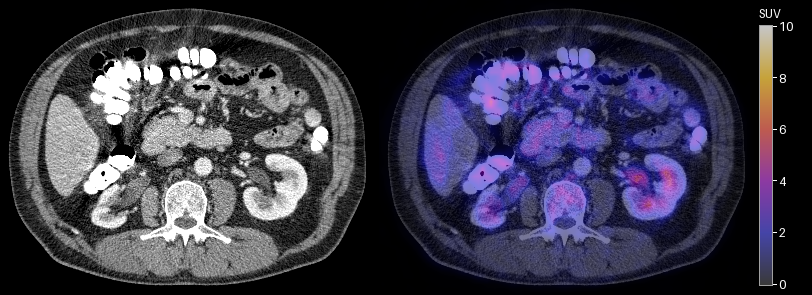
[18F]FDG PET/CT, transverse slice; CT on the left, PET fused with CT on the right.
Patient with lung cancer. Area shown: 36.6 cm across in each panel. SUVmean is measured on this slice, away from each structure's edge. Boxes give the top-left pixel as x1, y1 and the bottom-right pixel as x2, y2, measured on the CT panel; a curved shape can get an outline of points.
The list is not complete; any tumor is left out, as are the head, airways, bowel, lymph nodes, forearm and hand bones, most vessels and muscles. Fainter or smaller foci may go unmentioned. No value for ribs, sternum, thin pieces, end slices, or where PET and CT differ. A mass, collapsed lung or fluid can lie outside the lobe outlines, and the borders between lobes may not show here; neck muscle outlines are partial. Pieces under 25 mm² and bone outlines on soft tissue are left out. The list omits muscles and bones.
The slice passes through the abdomen.
The left kidney is at x1=243 y1=154 x2=307 y2=220, SUVmean 3.1. Right kidney, x1=91 y1=185 x2=125 y2=227, SUVmean 2.5. Liver x1=45 y1=94 x2=99 y2=195: SUVmean 1.8. Pancreas, x1=146 y1=116 x2=198 y2=146, SUVmean 2.4. Aorta x1=194 y1=157 x2=211 y2=175: SUVmean 1.7. The inferior vena cava is at x1=159 y1=148 x2=181 y2=166, SUVmean 1.9.
Increased uptake in or close to the left kidney lies at x1=254 y1=174 x2=264 y2=182, x1=264 y1=199 x2=273 y2=208 and x1=282 y1=169 x2=294 y2=188; highest among them: peak SUV 5.2 in this picture.